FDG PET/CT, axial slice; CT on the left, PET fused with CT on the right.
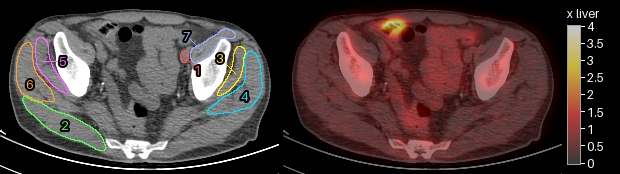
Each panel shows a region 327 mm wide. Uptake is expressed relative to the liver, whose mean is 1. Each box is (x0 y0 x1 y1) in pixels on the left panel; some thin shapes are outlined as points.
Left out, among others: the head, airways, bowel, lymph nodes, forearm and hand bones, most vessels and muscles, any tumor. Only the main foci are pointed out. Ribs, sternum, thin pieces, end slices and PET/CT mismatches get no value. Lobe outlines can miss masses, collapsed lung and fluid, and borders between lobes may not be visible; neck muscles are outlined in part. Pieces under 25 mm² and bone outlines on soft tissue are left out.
Pelvic level.
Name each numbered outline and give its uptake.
1: left external iliac vein
2: right gluteus maximus, about 0.5 x liver
3: left gluteus minimus, about 0.4 x liver
4: left gluteus medius, about 0.4 x liver
5: right gluteus minimus, about 0.5 x liver
6: right gluteus medius, about 0.5 x liver
7: left iliopsoas muscle, about 0.4 x liver
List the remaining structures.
Left external iliac artery: (186 46 190 51)
Right external iliac artery: (95 42 102 49)
Right external iliac vein: (97 50 106 62)
Left gluteus maximus: (168 108 251 154); about 0.4 x liver
Right iliopsoas muscle: outline 52,24 64,27 89,44 93,49 91,60 82,61 62,33 48,30 48,26; about 0.6 x liver
Left iliac bone: (191 39 229 99); about 1.0 x liver
Right iliac bone: (53 32 89 96); about 1.0 x liver
Sacrum: (106 139 166 157); about 0.7 x liver
There is increased uptake outside the named organs at (98 19 123 34) (up to 3.8 x liver).